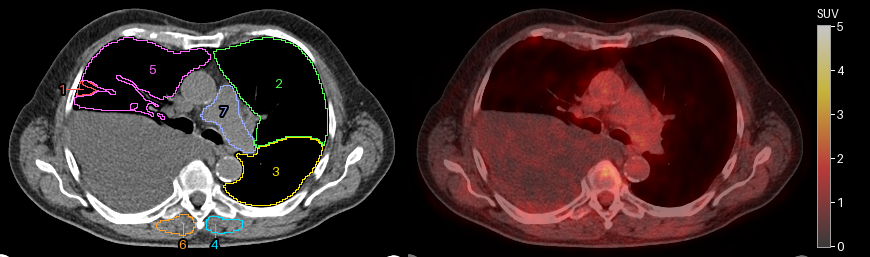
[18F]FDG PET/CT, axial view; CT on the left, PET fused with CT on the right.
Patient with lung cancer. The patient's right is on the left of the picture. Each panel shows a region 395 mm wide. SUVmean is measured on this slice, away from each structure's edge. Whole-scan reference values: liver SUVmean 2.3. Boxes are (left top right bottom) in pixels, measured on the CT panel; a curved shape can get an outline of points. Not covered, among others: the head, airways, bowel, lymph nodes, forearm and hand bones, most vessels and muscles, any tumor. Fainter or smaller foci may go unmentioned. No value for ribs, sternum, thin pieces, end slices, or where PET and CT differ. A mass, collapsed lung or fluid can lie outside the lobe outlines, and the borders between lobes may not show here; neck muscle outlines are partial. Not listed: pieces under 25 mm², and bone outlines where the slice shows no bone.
The slice passes through the chest.
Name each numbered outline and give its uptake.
1: right lower lobe
2: left upper lobe, SUVmean 0.4, well below the liver
3: left lower lobe, SUVmean 0.5, well below the liver
4: left deep back muscles, SUVmean 0.9
5: right upper lobe, SUVmean 0.5, well below the liver
6: right deep back muscles, SUVmean 1.0
7: pulmonary artery, SUVmean 1.6, below the liver
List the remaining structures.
Aorta: (182 71 216 104) and (214 156 242 181); SUVmean 1.6, below the liver
Left scapula: outline 357,147 362,149 361,156 347,167 343,177 306,203 310,195 326,184 337,180 343,174 348,156
Right scapula: (36 160 84 203)
Sternum: (182 33 222 48)
Vertebrae (parts of three levels): (180 162 213 199) and (182 196 192 207) and (202 199 236 217) and (186 208 208 221) and (163 208 179 218) and (197 222 202 227); SUVmean 1.6
Right ribs: (123 29 146 38) and (66 73 81 112) and (66 149 78 181) and outline 174,188 181,193 179,200 161,216 145,222 111,221 88,198 88,194 114,213 138,214 160,205 172,195
Left ribs: (260 29 313 61) and (328 103 335 138) and (314 156 327 179) and outline 217,185 228,198 254,208 279,205 305,193 284,215 253,216 236,212 218,200 214,195